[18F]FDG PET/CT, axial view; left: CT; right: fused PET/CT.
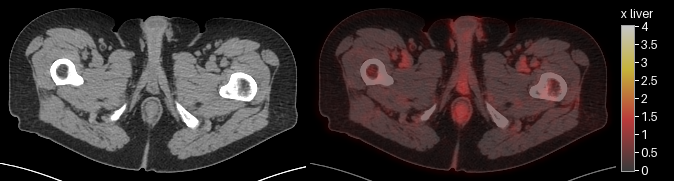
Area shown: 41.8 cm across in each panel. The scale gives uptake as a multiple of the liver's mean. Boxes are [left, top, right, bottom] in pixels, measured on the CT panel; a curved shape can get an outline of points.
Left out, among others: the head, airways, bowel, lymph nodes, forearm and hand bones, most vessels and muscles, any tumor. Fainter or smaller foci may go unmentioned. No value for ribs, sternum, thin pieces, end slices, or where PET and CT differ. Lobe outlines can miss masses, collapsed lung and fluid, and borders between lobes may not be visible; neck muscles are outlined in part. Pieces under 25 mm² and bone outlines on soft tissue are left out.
Pelvis.
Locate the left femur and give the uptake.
At [220, 72, 256, 101]; mean uptake 0.5 times the liver's.
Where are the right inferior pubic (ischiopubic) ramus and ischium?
At [110, 103, 125, 120].
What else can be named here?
Right gluteus maximus: outline 46,97 61,101 69,111 91,126 99,129 116,127 124,133 127,140 117,147 107,148 80,139 61,129 43,118 40,106; mean uptake 0.3 times the liver's
Right femur: [50, 58, 82, 85]; mean uptake 0.5 times the liver's
Left inferior pubic (ischiopubic) ramus and ischium: [176, 101, 198, 129]; mean uptake 0.3 times the liver's
Left gluteus maximus: [170, 110, 266, 156]; mean uptake 0.2 times the liver's